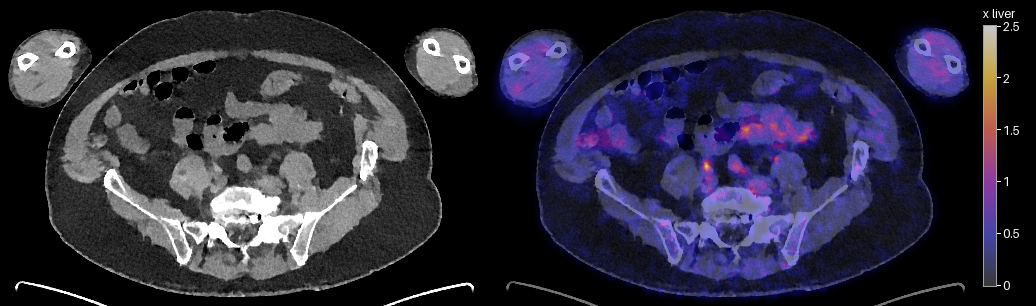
PET/CT with FDG, axial view; CT on the left, PET fused with CT on the right.
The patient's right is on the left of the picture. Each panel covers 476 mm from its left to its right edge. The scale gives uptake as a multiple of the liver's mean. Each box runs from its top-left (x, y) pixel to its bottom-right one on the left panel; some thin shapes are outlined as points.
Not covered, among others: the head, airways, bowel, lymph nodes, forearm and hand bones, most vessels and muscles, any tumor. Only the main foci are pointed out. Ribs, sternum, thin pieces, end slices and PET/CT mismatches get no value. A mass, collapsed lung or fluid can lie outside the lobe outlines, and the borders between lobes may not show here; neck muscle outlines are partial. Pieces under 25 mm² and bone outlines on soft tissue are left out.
The slice passes through the pelvis.
Left iliac artery at (238, 155) to (252, 169) and (268, 176) to (278, 182). The right iliac artery is at (210, 163) to (221, 172). Left iliac vein: (254, 176) to (280, 192). Right iliac vein: (210, 173) to (226, 192). Left deep back muscles (250, 247) to (290, 277): mean uptake 0.4 times the liver's. Right deep back muscles (194, 247) to (238, 277): mean uptake 0.4 times the liver's. Left gluteus medius, outline (373, 175) (377, 176) (380, 187) (374, 208) (337, 242) (318, 251) (311, 248) (314, 233) (325, 216) (354, 195), mean uptake 0.3 times the liver's. Right gluteus medius outline (110, 196) (158, 224) (166, 233) (169, 248) (154, 242) (138, 226) (114, 211) (108, 203): mean uptake 0.3 times the liver's. Left iliopsoas (281, 150) to (360, 208): mean uptake 0.3 times the liver's. The right psoas is at (173, 156) to (207, 195), mean uptake 0.3 times the liver's. Right iliacus: (139, 196) to (177, 215). Left ilium outline (355, 183) (356, 188) (351, 193) (316, 221) (308, 243) (307, 260) (298, 267) (291, 249) (306, 212) (321, 211) and (360, 139) to (377, 182): mean uptake 0.5 times the liver's. The right ilium is at outline (110, 168) (115, 169) (124, 190) (143, 208) (160, 217) (179, 221) (190, 249) (190, 259) (185, 265) (180, 265) (171, 238) (158, 220) (103, 185) (103, 175), mean uptake 0.5 times the liver's. Sacrum, (182, 212) to (302, 262), mean uptake 0.4 times the liver's. The vertebra is at (212, 188) to (276, 213), mean uptake 0.4 times the liver's.